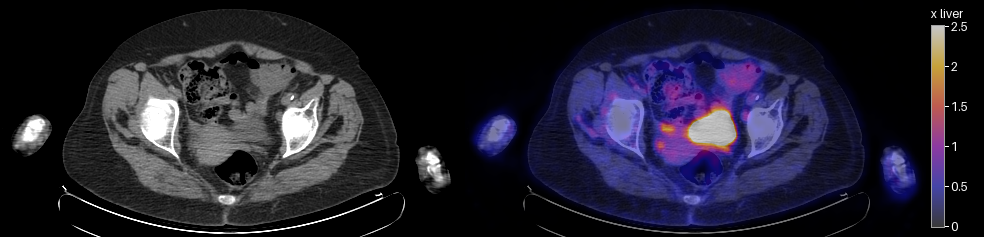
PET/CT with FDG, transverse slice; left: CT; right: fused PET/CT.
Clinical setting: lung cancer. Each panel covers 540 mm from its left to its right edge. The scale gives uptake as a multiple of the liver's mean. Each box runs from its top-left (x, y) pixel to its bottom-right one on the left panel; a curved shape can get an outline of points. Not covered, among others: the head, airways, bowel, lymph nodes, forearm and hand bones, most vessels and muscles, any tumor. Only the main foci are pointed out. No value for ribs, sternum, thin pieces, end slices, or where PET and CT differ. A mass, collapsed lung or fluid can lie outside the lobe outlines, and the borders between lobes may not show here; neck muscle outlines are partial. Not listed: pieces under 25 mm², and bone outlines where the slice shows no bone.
Pelvic level.
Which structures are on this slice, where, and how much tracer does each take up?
Structures:
Urinary bladder: (237, 118) to (263, 139); peak over 2.5 x liver, where the scale ends
Left external iliac or femoral artery: (288, 93) to (293, 99)
Right external iliac or femoral artery: (168, 85) to (174, 92)
Left external iliac or femoral vein: (281, 95) to (290, 105)
Right external iliac or femoral vein: (174, 90) to (181, 98)
Left gluteus maximus: outline (343, 144) (350, 145) (346, 159) (325, 178) (275, 198) (263, 201) (251, 199) (252, 189) (263, 180); mean uptake 0.3 times the liver's
Right gluteus maximus: outline (115, 138) (189, 175) (202, 187) (205, 197) (183, 197) (148, 186) (116, 150); mean uptake 0.4 times the liver's
Left gluteus medius: (328, 97) to (358, 144); mean uptake 0.2 times the liver's
Right gluteus medius: (103, 82) to (123, 132); mean uptake 0.4 times the liver's
Left gluteus minimus: (315, 95) to (338, 142); mean uptake 0.2 times the liver's
Right gluteus minimus: outline (132, 89) (132, 110) (143, 138) (135, 135) (130, 129) (124, 111) (125, 102)
Left iliopsoas: (292, 79) to (325, 106); mean uptake 0.3 times the liver's
Right iliopsoas: (143, 74) to (172, 98); mean uptake 0.4 times the liver's
Left ilium and acetabulum: (283, 98) to (317, 157); mean uptake 0.3 times the liver's
Right acetabulum: (142, 97) to (178, 156); mean uptake 0.5 times the liver's
Coccyx or lowest sacrum: (218, 196) to (235, 204)
Right femur: (140, 106) to (169, 133); mean uptake 0.3 times the liver's
On PET there is increased uptake at (223, 110) to (270, 146), in or next to the urinary bladder (peak over 2.5 x liver, where the scale ends).